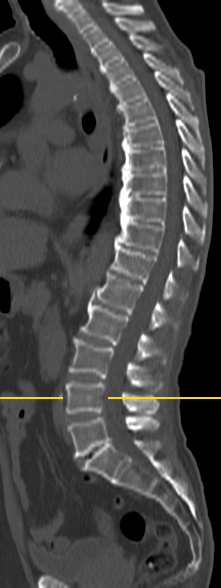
The yellow line on this side view shows where the following axial slice lies.
Level: L4.
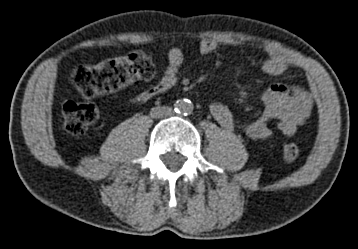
Transverse CT slice, soft-tissue window.
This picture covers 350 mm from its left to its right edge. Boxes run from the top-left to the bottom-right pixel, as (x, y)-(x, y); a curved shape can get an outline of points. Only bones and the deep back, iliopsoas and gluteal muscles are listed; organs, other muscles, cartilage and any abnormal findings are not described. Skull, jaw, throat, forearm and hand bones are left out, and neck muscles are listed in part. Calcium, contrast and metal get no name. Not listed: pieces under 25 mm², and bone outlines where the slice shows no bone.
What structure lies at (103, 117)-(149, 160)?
Right psoas.
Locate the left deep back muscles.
At (180, 177)-(240, 229).
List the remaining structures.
Left psoas: (203, 123)-(245, 168)
L4 vertebra: outline (171, 117) (189, 122) (195, 128) (200, 139) (198, 150) (204, 161) (221, 169) (201, 170) (196, 167) (195, 171) (179, 174) (173, 182) (175, 205) (172, 207) (170, 183) (164, 172) (151, 173) (149, 167) (135, 162) (148, 153) (153, 128)
Right deep back muscles: (103, 172)-(166, 226)